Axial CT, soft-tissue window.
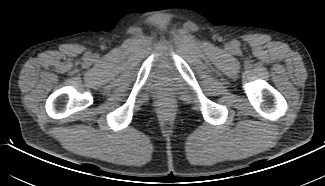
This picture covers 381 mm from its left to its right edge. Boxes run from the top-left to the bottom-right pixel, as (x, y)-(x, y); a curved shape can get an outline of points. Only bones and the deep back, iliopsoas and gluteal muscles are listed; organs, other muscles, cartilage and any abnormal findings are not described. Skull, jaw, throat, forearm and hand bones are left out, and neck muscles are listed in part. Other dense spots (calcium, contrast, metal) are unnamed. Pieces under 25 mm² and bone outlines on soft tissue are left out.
The slice passes through the pelvis.
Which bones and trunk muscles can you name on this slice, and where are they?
The left inferior pubic (ischiopubic) ramus and ischium are at outline (172, 52) (187, 64) (202, 94) (226, 108) (227, 114) (221, 124) (215, 125) (205, 120) (200, 104) (174, 63). Right inferior pubic (ischiopubic) ramus and ischium: outline (150, 56) (151, 65) (136, 92) (129, 122) (119, 130) (112, 129) (107, 115) (127, 101) (143, 63). The left femur is at (245, 79)-(287, 120). The right femur is at (45, 86)-(91, 119). Left gluteus maximus at (187, 122)-(278, 163). The right gluteus maximus is at (50, 127)-(150, 163). Left iliopsoas: (245, 61)-(265, 78). Right iliopsoas: (70, 78)-(77, 84).